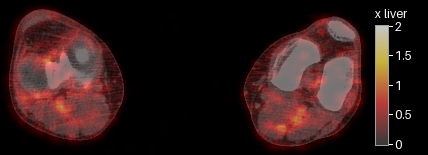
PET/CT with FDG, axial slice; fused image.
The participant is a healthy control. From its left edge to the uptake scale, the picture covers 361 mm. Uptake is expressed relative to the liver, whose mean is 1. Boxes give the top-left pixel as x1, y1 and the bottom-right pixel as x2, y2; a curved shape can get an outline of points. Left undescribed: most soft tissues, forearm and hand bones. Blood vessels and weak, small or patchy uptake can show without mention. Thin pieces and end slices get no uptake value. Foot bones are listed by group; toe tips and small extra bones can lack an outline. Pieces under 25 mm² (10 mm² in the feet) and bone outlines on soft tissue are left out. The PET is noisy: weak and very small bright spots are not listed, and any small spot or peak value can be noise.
At or near the knees.
Outlined structures:
- Left femur: x1=270 y1=38 x2=321 y2=91 and x1=317 y1=56 x2=353 y2=110; mean uptake 0.1 times the liver's
- Right femur: x1=72 y1=40 x2=93 y2=65
- Left patella: x1=327 y1=20 x2=354 y2=40; mean uptake 0.1 times the liver's
- Right tibia: x1=21 y1=48 x2=98 y2=93; mean uptake 0.2 times the liver's